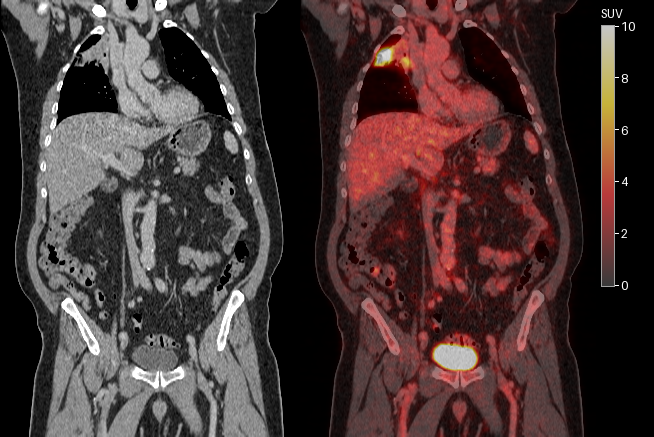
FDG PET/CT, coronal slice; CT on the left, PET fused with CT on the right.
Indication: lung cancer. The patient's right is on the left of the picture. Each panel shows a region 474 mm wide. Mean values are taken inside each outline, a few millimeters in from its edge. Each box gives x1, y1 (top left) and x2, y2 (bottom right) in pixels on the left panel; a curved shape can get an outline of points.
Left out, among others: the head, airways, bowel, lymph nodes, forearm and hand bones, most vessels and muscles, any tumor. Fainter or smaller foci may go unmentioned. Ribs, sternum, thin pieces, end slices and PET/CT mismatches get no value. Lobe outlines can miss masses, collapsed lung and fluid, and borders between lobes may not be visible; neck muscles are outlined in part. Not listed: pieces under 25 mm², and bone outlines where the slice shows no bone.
The plane lies in the middle of the trunk.
| Structure | Location | Uptake |
|---|---|---|
| urinary bladder | x1=132 y1=345 x2=176 y2=370 | peak above SUV 10, the top of the scale |
| gallbladder | x1=101 y1=182 x2=107 y2=188 | - |
| liver | x1=45 y1=113 x2=172 y2=213 | SUVmean 3.1 |
| left lower lobe | x1=208 y1=109 x2=230 y2=119 | - |
| right lower lobe | x1=57 y1=99 x2=116 y2=123 | SUVmean 0.7 |
| right middle lobe | x1=60 y1=77 x2=116 y2=108 | SUVmean 0.8 |
| left upper lobe | x1=159 y1=28 x2=225 y2=110 | SUVmean 0.5 |
| right upper lobe | x1=65 y1=68 x2=107 y2=80 and x1=85 y1=36 x2=99 y2=42 | SUVmean 0.7 |
| pancreas | x1=178 y1=158 x2=198 y2=175 | SUVmean 2.8 |
| spleen | x1=223 y1=131 x2=238 y2=153 | SUVmean 2.6 |
| stomach | x1=164 y1=120 x2=210 y2=157 | SUVmean 1.2 |
| left thyroid lobe | x1=129 y1=0 x2=146 y2=23 | SUVmean 1.9 |
| right thyroid lobe | x1=112 y1=0 x2=128 y2=18 | SUVmean 1.7 |
| myocardium | outline 176,84 184,86 197,98 198,110 192,119 185,123 161,123 157,121 155,113 161,118 175,120 176,118 183,118 192,110 192,101 183,93 164,93 168,86 175,86 | SUVmean 1.8 |
| left atrium | x1=152 y1=107 x2=155 y2=110 | - |
| right atrium | x1=117 y1=92 x2=147 y2=119 | SUVmean 2.6 |
| left ventricle | x1=151 y1=94 x2=191 y2=119 | SUVmean 2.6 |
| aorta | x1=123 y1=39 x2=156 y2=100 and x1=140 y1=199 x2=156 y2=267 | SUVmean 2.9 |
| left iliac artery | x1=154 y1=278 x2=165 y2=292 | SUVmean 2.5 |
| left external iliac artery | x1=186 y1=334 x2=194 y2=342 | - |
| right external iliac artery | x1=118 y1=332 x2=126 y2=338 | - |
| right iliac artery | x1=128 y1=300 x2=134 y2=307 | - |
| left external iliac or femoral vein | outline 190,343 192,343 196,351 196,363 203,375 203,382 198,380 197,366 190,357 | - |
| left common iliac vein | x1=140 y1=274 x2=151 y2=290 | - |
| right external iliac vein | x1=119 y1=336 x2=127 y2=350 | - |
| right common iliac vein | x1=133 y1=274 x2=140 y2=284 | - |
| inferior vena cava | x1=122 y1=191 x2=142 y2=273 | SUVmean 1.9 |
| portal and splenic vein | x1=99 y1=154 x2=134 y2=175 and x1=173 y1=167 x2=179 y2=173 | SUVmean 2.9 |
| pulmonary artery | x1=142 y1=60 x2=158 y2=78 | SUVmean 2.5 |
| left gluteus medius | x1=239 y1=309 x2=247 y2=338 | - |
| right gluteus medius | x1=62 y1=330 x2=67 y2=338 | - |
| left gluteus minimus | x1=229 y1=315 x2=242 y2=344 | SUVmean 1.0 |
| right gluteus minimus | x1=67 y1=315 x2=80 y2=348 | SUVmean 0.8 |
| left iliopsoas | x1=199 y1=300 x2=230 y2=382 | SUVmean 1.1 |
| right iliopsoas | x1=82 y1=315 x2=116 y2=365 and x1=84 y1=373 x2=101 y2=391 | SUVmean 1.1 |
| left ilium | outline 236,289 242,294 243,299 230,317 224,346 222,350 218,350 218,332 225,320 231,294 | SUVmean 2.0 |
| left pubic bone | x1=161 y1=366 x2=183 y2=387 | SUVmean 2.5 |
| right ilium | outline 68,296 97,341 97,353 90,352 85,339 82,337 77,321 62,307 63,300 | SUVmean 2.2 |
| right pubic bone | x1=132 y1=368 x2=158 y2=387 | SUVmean 2.6 |
| left clavicle | x1=155 y1=0 x2=165 y2=10 | SUVmean 1.2 |
| right clavicle | x1=93 y1=4 x2=104 y2=18 | SUVmean 0.7 |
| right humerus | x1=38 y1=2 x2=45 y2=12 | - |
| right ribs | x1=90 y1=26 x2=103 y2=33 and x1=74 y1=45 x2=80 y2=52 and x1=63 y1=64 x2=69 y2=72 and x1=57 y1=81 x2=62 y2=91 and x1=51 y1=103 x2=57 y2=113 and x1=51 y1=118 x2=55 y2=128 and x1=45 y1=135 x2=50 y2=145 and x1=40 y1=161 x2=44 y2=170 and x1=41 y1=188 x2=45 y2=196 | - |
| left ribs | x1=164 y1=21 x2=175 y2=27 and x1=187 y1=34 x2=192 y2=40 and x1=201 y1=51 x2=207 y2=57 and x1=211 y1=68 x2=217 y2=74 and x1=220 y1=84 x2=225 y2=95 and x1=227 y1=103 x2=233 y2=113 and x1=234 y1=124 x2=240 y2=134 and x1=244 y1=150 x2=248 y2=158 and x1=246 y1=174 x2=250 y2=183 | - |
There is a focus of increased uptake in the chest, right of the midline, next to the right upper lobe (peak above SUV 10, the top of the scale), at x1=73 y1=43 x2=98 y2=67. A focus of increased uptake lies in the chest, right of the midline, at x1=99 y1=56 x2=112 y2=67; peak SUV 7.2 in this picture.